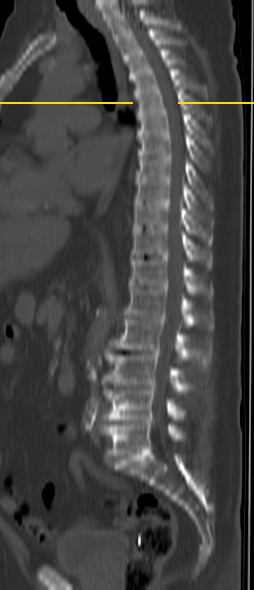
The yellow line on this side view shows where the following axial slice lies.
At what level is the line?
The slice is at T5.
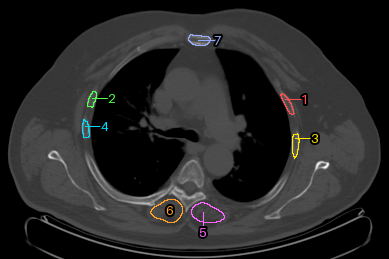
CT, axial slice, bone window.
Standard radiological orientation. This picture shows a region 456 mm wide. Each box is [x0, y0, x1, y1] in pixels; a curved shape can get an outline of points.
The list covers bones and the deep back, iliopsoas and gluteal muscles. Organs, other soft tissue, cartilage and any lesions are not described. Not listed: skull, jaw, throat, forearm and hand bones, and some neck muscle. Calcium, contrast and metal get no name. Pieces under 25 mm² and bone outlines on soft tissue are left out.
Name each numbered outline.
1: left 3rd rib
2: right 4th rib
3: left 4th rib
4: right 5th rib
5: left deep back muscles
6: right deep back muscles
7: sternum
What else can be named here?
T5 vertebra: [177, 160, 203, 187] and [170, 189, 205, 210]
Left 5th rib: outline 283,177 286,177 283,185 272,198 260,205 252,206 257,205
Right 3rd rib: [110, 48, 140, 76]
Right 6th rib: outline 86,156 91,158 105,182 126,196 146,197 166,188 173,179 174,184 153,205 117,200 96,180
Left scapula: outline 320,160 329,164 326,168 319,168 314,173 307,189 301,195 289,201 282,208 279,217 266,218 266,215 298,195 308,185 315,165
Right scapula: outline 53,150 58,152 63,159 74,182 86,190 104,209 97,209 92,198 71,181 64,165 60,161 48,156